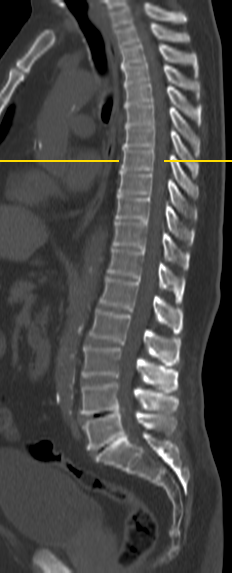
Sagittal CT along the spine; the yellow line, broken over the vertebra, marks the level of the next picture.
Level: T8.
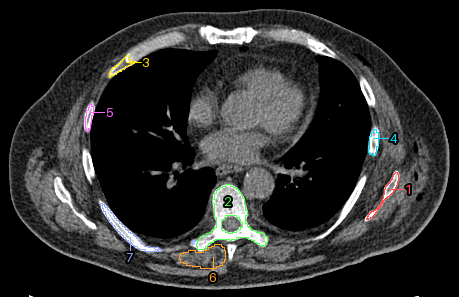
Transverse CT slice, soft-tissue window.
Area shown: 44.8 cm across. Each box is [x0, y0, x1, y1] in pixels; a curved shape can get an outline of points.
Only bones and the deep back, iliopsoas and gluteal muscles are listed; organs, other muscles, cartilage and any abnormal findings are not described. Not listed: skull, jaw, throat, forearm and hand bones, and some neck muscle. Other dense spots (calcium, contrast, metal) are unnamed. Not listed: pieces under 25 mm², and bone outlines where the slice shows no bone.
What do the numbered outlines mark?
1: left scapula
2: T8
3: right rib 5
4: left rib 7
5: right rib 6
6: right paraspinal muscles
7: right rib 8
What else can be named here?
Part of T7: [228, 244, 235, 257]
Left rib 5: [308, 38, 335, 57]
Left rib 6: [360, 79, 375, 106]
Left rib 8: outline 363,178 364,183 359,190 358,197 344,217 327,234 314,239 327,232 339,220 343,207
Right rib 7: [83, 150, 93, 182]
Sternum: [207, 27, 242, 43]
Right scapula: outline 56,178 60,180 68,193 73,208 91,222 94,228 87,225 66,202 57,196 54,189
Left paraspinal muscles: [236, 243, 285, 262]